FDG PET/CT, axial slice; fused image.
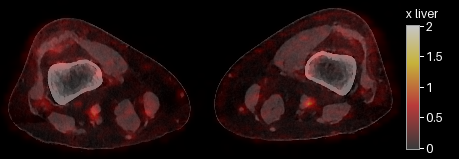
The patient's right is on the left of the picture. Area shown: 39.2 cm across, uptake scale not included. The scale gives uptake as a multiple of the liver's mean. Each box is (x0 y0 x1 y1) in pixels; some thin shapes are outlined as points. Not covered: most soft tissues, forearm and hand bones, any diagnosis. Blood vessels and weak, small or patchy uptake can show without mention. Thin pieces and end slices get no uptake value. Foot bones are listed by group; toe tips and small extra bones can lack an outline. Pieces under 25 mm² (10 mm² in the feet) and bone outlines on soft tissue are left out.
Thigh level.
Left femur (305 50 357 94): mean uptake 0.1 times the liver's. The right femur is at (47 58 102 103), mean uptake 0.1 times the liver's.